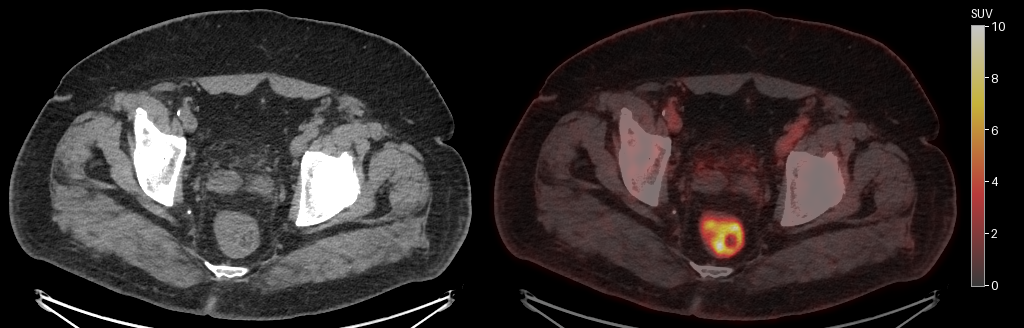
FDG PET/CT, transverse slice; left: CT; right: fused PET/CT.
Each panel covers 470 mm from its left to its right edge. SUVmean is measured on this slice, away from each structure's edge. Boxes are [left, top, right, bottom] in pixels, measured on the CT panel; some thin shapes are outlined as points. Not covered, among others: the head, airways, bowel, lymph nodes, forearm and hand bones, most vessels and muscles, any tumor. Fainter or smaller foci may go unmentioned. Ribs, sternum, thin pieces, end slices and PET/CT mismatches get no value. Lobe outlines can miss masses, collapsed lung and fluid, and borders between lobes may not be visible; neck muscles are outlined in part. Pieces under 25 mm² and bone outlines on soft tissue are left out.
Pelvic level.
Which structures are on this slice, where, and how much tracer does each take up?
Left external iliac or femoral artery: [306, 126, 318, 139]. Right external iliac artery: [177, 108, 188, 118]. The left external iliac vein is at [290, 134, 308, 156], SUVmean 1.7. Right external iliac vein: [182, 114, 196, 131]. Left gluteus maximus, [255, 222, 420, 290], SUVmean 0.5. Right gluteus maximus, [55, 192, 199, 285], SUVmean 0.4. Left gluteus medius, [368, 160, 424, 226], SUVmean 0.5. Right gluteus medius, [57, 126, 98, 191], SUVmean 0.5. The left gluteus minimus is at [349, 154, 390, 217], SUVmean 0.6. Right gluteus minimus, [98, 121, 138, 191], SUVmean 0.6. Left iliopsoas, [314, 122, 370, 153], SUVmean 0.6. Right iliopsoas [123, 95, 179, 135]: SUVmean 0.7. Left ilium and acetabulum, [296, 151, 358, 225], SUVmean 0.6. The right ilium and acetabulum are at [134, 109, 185, 205], SUVmean 0.9. Sacrum at [206, 263, 245, 277]. The left femur is at [329, 179, 344, 192].
There is increased uptake outside the named organs at [218, 219, 257, 255] (peak SUV 9.9 in this picture).